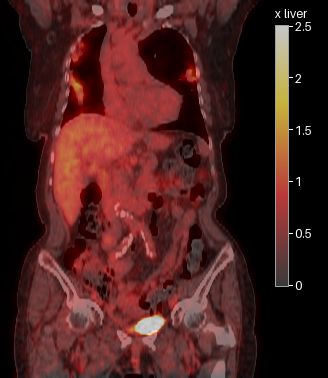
FDG PET/CT, coronal view; fused image.
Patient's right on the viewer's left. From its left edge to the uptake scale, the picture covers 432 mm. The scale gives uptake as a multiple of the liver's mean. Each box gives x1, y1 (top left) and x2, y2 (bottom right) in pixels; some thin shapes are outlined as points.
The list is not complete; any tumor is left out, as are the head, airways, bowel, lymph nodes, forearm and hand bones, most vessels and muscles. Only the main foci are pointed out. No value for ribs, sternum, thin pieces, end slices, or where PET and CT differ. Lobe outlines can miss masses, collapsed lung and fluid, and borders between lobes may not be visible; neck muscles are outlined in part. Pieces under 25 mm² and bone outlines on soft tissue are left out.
The plane lies in the middle of the trunk.
Urinary bladder, x1=116 y1=319 x2=159 y2=333, peak above 2.5 times the liver's mean, the top of the scale. Liver, x1=54 y1=112 x2=148 y2=224, here 1.0 times the whole liver's mean. Left lower lobe at x1=162 y1=119 x2=207 y2=140. The left upper lobe is at x1=141 y1=28 x2=201 y2=118, mean uptake 0.2 times the liver's. Pancreas, x1=111 y1=172 x2=127 y2=193 and x1=142 y1=153 x2=157 y2=171, mean uptake 0.6 times the liver's. The spleen is at x1=197 y1=137 x2=207 y2=155. Stomach x1=142 y1=134 x2=170 y2=149: mean uptake 0.7 times the liver's. Left thyroid lobe at x1=135 y1=3 x2=143 y2=21. The right thyroid lobe is at x1=117 y1=0 x2=127 y2=15. The myocardium is at outline 155,84 161,84 162,87 171,87 172,91 176,91 181,100 180,111 178,118 172,121 171,124 164,124 163,127 145,127 144,124 140,124 137,121 136,116 145,119 146,122 163,122 164,119 170,119 175,111 175,100 172,94 167,93 166,90 150,90 150,87 154,87. The left atrium is at x1=134 y1=91 x2=146 y2=111. Right atrium, x1=103 y1=87 x2=130 y2=121, mean uptake 0.8 times the liver's. The left ventricle is at x1=137 y1=91 x2=174 y2=121, mean uptake 0.7 times the liver's. Aorta, x1=114 y1=41 x2=137 y2=61 and x1=128 y1=219 x2=139 y2=227, mean uptake 0.8 times the liver's. Left iliac artery at x1=139 y1=225 x2=155 y2=255. Left external iliac artery: x1=173 y1=294 x2=176 y2=296. Right iliac artery: outline 133,228 135,228 135,233 133,234 132,240 127,244 126,249 121,253 121,255 115,255 115,250 123,243 125,237 131,233. Right external iliac artery: x1=91 y1=294 x2=94 y2=296. Left external iliac or femoral vein: x1=169 y1=297 x2=177 y2=305. Right external iliac or femoral vein: x1=96 y1=300 x2=100 y2=305. Portal and splenic vein: x1=140 y1=159 x2=141 y2=165. Pulmonary artery, x1=117 y1=59 x2=145 y2=80, mean uptake 0.7 times the liver's. Left gluteus medius x1=222 y1=262 x2=237 y2=315: mean uptake 0.3 times the liver's. Right gluteus medius, x1=28 y1=275 x2=47 y2=318, mean uptake 0.4 times the liver's. Left gluteus minimus x1=210 y1=275 x2=222 y2=315: mean uptake 0.3 times the liver's. The right gluteus minimus is at x1=46 y1=269 x2=61 y2=315, mean uptake 0.4 times the liver's. The left iliopsoas is at outline 213,259 212,268 202,278 192,296 188,296 187,299 180,299 178,296 178,284 180,281 189,281 190,278 196,278 197,275 201,275 211,265 and x1=200 y1=337 x2=210 y2=352, mean uptake 0.3 times the liver's. Right iliopsoas x1=67 y1=275 x2=91 y2=299 and x1=58 y1=331 x2=73 y2=349: mean uptake 0.4 times the liver's. Left ilium and acetabulum outline 226,244 231,247 232,258 226,262 224,268 220,268 214,275 206,294 207,302 204,308 198,308 197,305 194,305 188,315 185,316 184,321 172,324 170,316 175,306 181,300 190,300 194,296: mean uptake 0.3 times the liver's. Left pubic bone at x1=142 y1=331 x2=156 y2=349. Right ilium and acetabulum outline 41,250 44,253 49,253 58,268 66,275 79,300 90,300 91,303 95,303 98,306 103,316 102,324 93,324 86,315 82,315 81,311 74,311 73,308 69,308 67,294 59,278 49,268 43,268 40,265 39,256: mean uptake 0.4 times the liver's. Right pubic bone: x1=117 y1=331 x2=130 y2=346. Left clavicle: x1=158 y1=6 x2=171 y2=18. Right clavicle at x1=93 y1=6 x2=102 y2=15. The left femur is at x1=184 y1=309 x2=235 y2=349 and x1=211 y1=359 x2=224 y2=377, mean uptake 0.2 times the liver's. Right femur, x1=66 y1=309 x2=89 y2=327, mean uptake 0.2 times the liver's. Right ribs: x1=90 y1=22 x2=101 y2=27 and x1=78 y1=34 x2=81 y2=40 and x1=70 y1=47 x2=74 y2=52 and x1=66 y1=59 x2=69 y2=68 and x1=65 y1=72 x2=67 y2=80 and x1=66 y1=91 x2=68 y2=96 and x1=62 y1=103 x2=66 y2=111 and x1=56 y1=128 x2=58 y2=136 and x1=51 y1=153 x2=53 y2=161. Left ribs: x1=163 y1=22 x2=171 y2=27 and x1=185 y1=37 x2=188 y2=43 and x1=194 y1=53 x2=196 y2=61 and x1=196 y1=69 x2=199 y2=77 and x1=197 y1=84 x2=200 y2=93 and x1=199 y1=97 x2=202 y2=105 and x1=202 y1=109 x2=205 y2=118 and x1=208 y1=137 x2=211 y2=149 and x1=211 y1=166 x2=214 y2=174.
On PET there is increased uptake at x1=135 y1=316 x2=163 y2=333, in or next to the urinary bladder (peak above 2.5 times the liver's mean, the top of the scale).
There is a focus of increased uptake in the chest, right of the midline (peak uptake 1.5 times the liver's mean), at x1=74 y1=81 x2=79 y2=86.